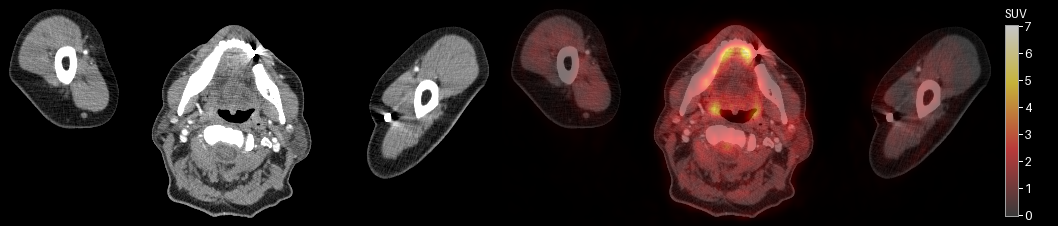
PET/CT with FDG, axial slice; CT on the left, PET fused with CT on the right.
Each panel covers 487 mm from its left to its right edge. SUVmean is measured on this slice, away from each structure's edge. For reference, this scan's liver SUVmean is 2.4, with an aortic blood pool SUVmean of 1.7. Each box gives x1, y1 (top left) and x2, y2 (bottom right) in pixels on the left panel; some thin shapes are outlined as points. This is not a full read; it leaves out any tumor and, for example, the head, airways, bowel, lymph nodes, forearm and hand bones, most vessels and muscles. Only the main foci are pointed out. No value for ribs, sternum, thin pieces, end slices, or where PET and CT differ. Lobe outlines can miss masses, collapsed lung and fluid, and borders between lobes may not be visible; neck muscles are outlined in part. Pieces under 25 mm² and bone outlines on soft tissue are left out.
Level of the upper cervical spine.
| Structure | Location | Uptake |
|---|---|---|
| left humerus | x1=414 y1=79 x2=438 y2=117 | SUVmean about 1.1 |
| right humerus | x1=55 y1=46 x2=76 y2=83 | SUVmean about 0.4 |
| cervical vertebrae (parts of two levels) | x1=205 y1=125 x2=241 y2=144 and x1=246 y1=135 x2=253 y2=149 and x1=260 y1=138 x2=271 y2=147 | - |
A focus of increased uptake lies at the level of the upper neck, over 4 cm in front of the spine, near the midline, at x1=217 y1=45 x2=249 y2=63; peak SUV 6.0 in this picture. Focal uptake at the level of the upper neck, right of the midline, in front of the spine, at x1=207 y1=102 x2=218 y2=114: peak SUV 5.0 in this picture. There is a focus of increased uptake at the level of the upper neck, left of the midline, in front of the spine (peak SUV 4.0 in this picture), at x1=249 y1=105 x2=257 y2=117.